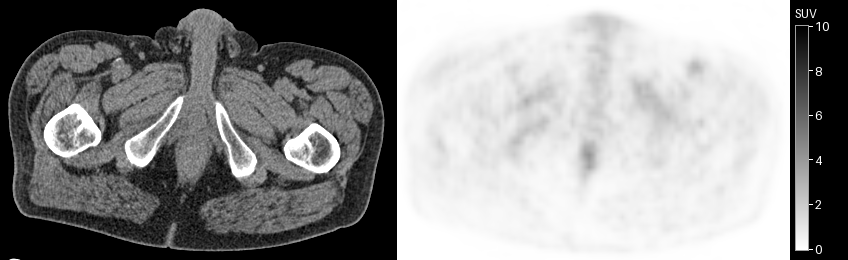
PET/CT with FDG, transverse slice; CT on the left, PET in inverted gray scale on the right.
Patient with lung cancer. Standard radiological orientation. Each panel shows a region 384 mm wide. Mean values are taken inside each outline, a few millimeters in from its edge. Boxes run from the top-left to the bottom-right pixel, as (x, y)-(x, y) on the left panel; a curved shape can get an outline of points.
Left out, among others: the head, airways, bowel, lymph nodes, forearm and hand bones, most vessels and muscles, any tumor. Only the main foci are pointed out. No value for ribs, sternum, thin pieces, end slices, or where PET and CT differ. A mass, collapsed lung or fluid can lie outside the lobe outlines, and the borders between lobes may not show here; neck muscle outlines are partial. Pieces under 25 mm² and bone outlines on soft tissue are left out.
Pelvis.
Left gluteus maximus, (205, 184)-(336, 230), SUVmean 0.5. The right gluteus maximus is at (35, 158)-(154, 220), SUVmean 0.6. Right iliopsoas, (78, 84)-(99, 109), SUVmean 1.0. The left inferior pubic (ischiopubic) ramus and ischium are at (216, 103)-(257, 177), SUVmean 0.8. Right inferior pubic (ischiopubic) ramus and ischium outline (178, 97) (182, 97) (182, 103) (177, 116) (158, 141) (149, 162) (143, 166) (130, 162) (124, 148) (126, 141) (152, 126): SUVmean 0.8. Left femur, (284, 123)-(339, 172), SUVmean 0.7. Right femur, (44, 103)-(100, 157), SUVmean 0.8.